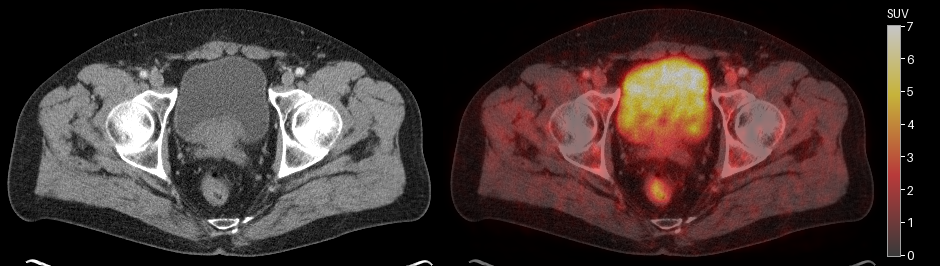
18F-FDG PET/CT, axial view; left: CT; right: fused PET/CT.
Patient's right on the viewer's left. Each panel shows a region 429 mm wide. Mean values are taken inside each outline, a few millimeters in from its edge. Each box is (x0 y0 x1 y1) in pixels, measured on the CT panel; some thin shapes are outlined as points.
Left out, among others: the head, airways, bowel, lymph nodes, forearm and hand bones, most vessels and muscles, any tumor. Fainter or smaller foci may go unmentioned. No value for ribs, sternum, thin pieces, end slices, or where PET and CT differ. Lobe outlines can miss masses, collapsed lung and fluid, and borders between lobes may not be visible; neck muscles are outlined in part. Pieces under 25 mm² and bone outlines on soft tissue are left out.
The slice passes through the pelvis.
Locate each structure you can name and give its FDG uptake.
Urinary bladder (174 57 268 149): peak above SUV 7, the top of the scale. Left external iliac or femoral artery: (295 67 305 75). The right external iliac or femoral artery is at (138 70 147 78). Left external iliac or femoral vein at (282 70 294 84). Right external iliac or femoral vein at (149 71 164 86). Left gluteus maximus, (246 161 401 238), SUVmean 0.8. The right gluteus maximus is at outline 52,164 92,176 116,177 131,182 193,221 196,232 193,237 182,237 152,226 124,210 55,195 46,190 43,183 46,170, SUVmean 0.8. Left gluteus medius, (349 108 394 170), SUVmean 1.1. Right gluteus medius (40 105 87 167): SUVmean 1.1. Left gluteus minimus, (339 97 367 156), SUVmean 1.4. Right gluteus minimus, outline 86,110 88,127 107,145 113,154 111,158 95,152 77,135 78,119, SUVmean 1.3. The left iliopsoas is at (305 67 353 93), SUVmean 1.0. Right iliopsoas (94 68 137 93): SUVmean 1.0. Left hip bone around the acetabulum (268 88 327 178): SUVmean 1.6. Right hip bone around the acetabulum (117 88 177 180): SUVmean 1.5. Coccyx or lowest sacrum at (209 219 237 232). Left femur (292 99 342 149): SUVmean 0.8. Right femur, (105 100 153 148), SUVmean 0.7.
Increased uptake in or close to the urinary bladder lies at (181 60 262 124) and (246 125 254 131); brightest of these: peak above SUV 7, the top of the scale.